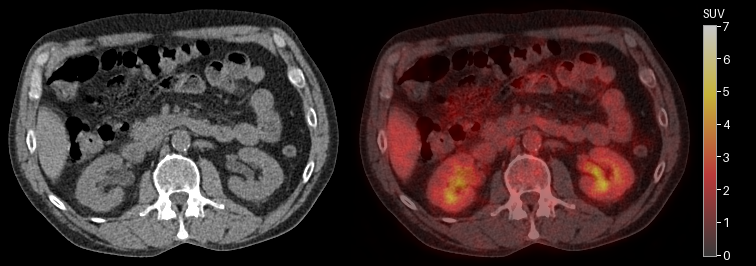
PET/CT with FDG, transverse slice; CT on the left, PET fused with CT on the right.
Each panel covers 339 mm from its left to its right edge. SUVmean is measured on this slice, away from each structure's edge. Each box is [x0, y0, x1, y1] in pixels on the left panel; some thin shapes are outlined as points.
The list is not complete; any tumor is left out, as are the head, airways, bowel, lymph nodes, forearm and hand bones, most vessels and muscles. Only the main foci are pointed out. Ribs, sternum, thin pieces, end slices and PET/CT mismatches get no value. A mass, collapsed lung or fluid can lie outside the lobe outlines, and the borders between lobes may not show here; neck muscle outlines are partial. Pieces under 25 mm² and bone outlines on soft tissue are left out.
Abdominal level.
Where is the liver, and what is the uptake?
At [37, 107, 69, 179]; SUVmean 2.0.
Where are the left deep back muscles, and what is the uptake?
At [190, 209, 256, 240]; SUVmean 0.6.
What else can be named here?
Left kidney: [229, 147, 282, 200]; SUVmean 2.6
Right psoas: [140, 172, 154, 200]; SUVmean 0.7
Left ribs: [307, 109, 316, 125] and [304, 161, 313, 180]
Right kidney: [75, 153, 123, 211]; SUVmean 2.5
Inferior vena cava: [146, 136, 162, 149]
Left psoas: [200, 160, 222, 195]; SUVmean 0.6
Right deep back muscles: [103, 217, 176, 245]; SUVmean 0.7
Pancreas: [134, 115, 165, 139]; SUVmean 1.3
Aorta: [170, 130, 189, 151]; SUVmean 1.8
Vertebrae (parts of two levels): [140, 155, 223, 217] and [186, 206, 196, 216] and [166, 209, 174, 219] and [178, 224, 186, 237]; SUVmean 1.6
Right ribs: [27, 130, 34, 151] and [49, 195, 63, 208] and [90, 218, 103, 222]
Increased uptake in or close to the left kidney lies at [242, 168, 255, 189]; peak SUV 5.0 in this picture. On PET there is increased uptake at [97, 192, 103, 201] and [105, 179, 111, 185], in or next to the right kidney (highest among them: peak SUV 4.7 in this picture).